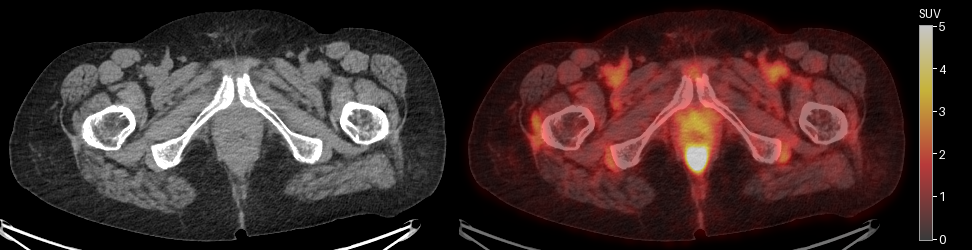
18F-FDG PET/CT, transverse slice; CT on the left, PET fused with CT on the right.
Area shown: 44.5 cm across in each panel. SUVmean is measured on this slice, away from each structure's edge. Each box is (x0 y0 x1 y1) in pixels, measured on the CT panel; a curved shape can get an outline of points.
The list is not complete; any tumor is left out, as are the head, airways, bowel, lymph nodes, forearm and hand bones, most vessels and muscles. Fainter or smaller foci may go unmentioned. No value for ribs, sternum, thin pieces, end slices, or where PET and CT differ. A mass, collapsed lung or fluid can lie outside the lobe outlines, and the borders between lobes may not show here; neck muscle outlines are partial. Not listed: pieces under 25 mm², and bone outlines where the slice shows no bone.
The slice passes through the pelvis.
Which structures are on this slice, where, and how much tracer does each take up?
[{"structure": "left gluteus maximus", "location": "(288 154 396 199)", "uptake": "SUVmean 0.7"}, {"structure": "right gluteus maximus", "location": "(82 156 192 210)", "uptake": "SUVmean 0.6"}, {"structure": "left iliopsoas", "location": "(332 81 351 104)", "uptake": "SUVmean 1.0"}, {"structure": "right iliopsoas", "location": "(121 82 142 107)", "uptake": "SUVmean 1.0"}, {"structure": "left ischium and pubic bone", "location": "outline 243,71 258,98 292,133 321,141 318,159 312,163 297,160 288,142 273,125 260,112 241,102 236,79", "uptake": "SUVmean 1.3"}, {"structure": "right ischium and pubic bone", "location": "outline 225,73 232,81 230,102 192,133 175,165 161,168 155,161 152,146 181,136 212,100", "uptake": "SUVmean 1.0"}, {"structure": "left femur", "location": "(340 102 389 144)", "uptake": "SUVmean 0.8"}, {"structure": "right femur", "location": "(82 105 135 150)", "uptake": "SUVmean 0.9"}]
There is increased uptake outside the named organs at (228 147 247 170) (peak above SUV 5, the top of the scale).